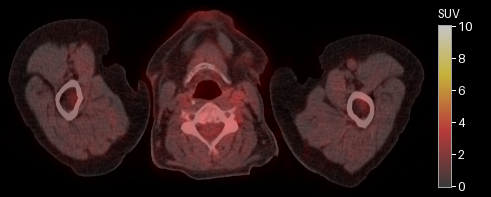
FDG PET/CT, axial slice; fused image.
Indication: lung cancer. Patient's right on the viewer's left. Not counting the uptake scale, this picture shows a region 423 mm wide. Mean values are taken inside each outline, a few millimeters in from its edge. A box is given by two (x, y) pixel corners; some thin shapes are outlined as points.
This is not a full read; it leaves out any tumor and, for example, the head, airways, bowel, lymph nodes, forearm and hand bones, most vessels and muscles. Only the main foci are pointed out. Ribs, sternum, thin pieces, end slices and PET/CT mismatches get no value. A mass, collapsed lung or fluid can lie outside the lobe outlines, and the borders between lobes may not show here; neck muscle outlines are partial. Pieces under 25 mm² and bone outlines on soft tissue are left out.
Level of the middle cervical spine.
Structures:
Left humerus: (347, 92)-(373, 127); SUVmean 1.4
Right humerus: (56, 80)-(81, 120); SUVmean 1.2
Cervical vertebra: outline (209, 102) (225, 111) (226, 118) (230, 117) (227, 110) (234, 108) (232, 120) (237, 124) (237, 129) (218, 139) (214, 145) (215, 153) (197, 135) (181, 129) (182, 125) (191, 124) (195, 118) (193, 113) and (182, 111)-(189, 118); SUVmean 2.5